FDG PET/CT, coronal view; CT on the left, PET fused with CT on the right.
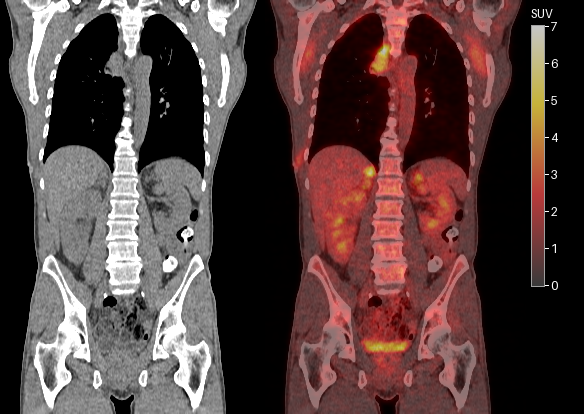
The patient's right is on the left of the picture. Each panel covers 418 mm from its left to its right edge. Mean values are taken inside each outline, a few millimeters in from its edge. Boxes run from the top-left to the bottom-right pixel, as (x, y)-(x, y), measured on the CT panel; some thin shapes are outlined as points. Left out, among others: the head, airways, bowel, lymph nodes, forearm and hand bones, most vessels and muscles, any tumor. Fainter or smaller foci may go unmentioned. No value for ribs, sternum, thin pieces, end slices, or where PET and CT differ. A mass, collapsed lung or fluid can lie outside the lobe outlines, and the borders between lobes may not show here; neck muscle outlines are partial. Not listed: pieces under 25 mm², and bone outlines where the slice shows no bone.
The plane lies in the back part of the trunk.
Structures:
- Right adrenal gland: (95, 170)-(107, 186)
- Urinary bladder: (98, 337)-(142, 355); peak SUV 5.5 in this picture
- Left kidney: (152, 184)-(190, 233); SUVmean 2.7, above the liver
- Right kidney: (61, 189)-(100, 263); SUVmean 2.7, above the liver
- Liver: (45, 146)-(103, 239); SUVmean 1.9
- Left lower lobe: (138, 73)-(204, 175); SUVmean 0.6, well below the liver
- Right lower lobe: (43, 79)-(122, 169); SUVmean 0.5, well below the liver
- Left upper lobe: (141, 15)-(202, 96); SUVmean 0.5, well below the liver
- Right upper lobe: (53, 15)-(117, 96); SUVmean 0.5, well below the liver
- Spleen: (155, 159)-(199, 198); SUVmean 1.8, similar to the liver
- Aorta: (134, 56)-(152, 147); SUVmean 1.7, similar to the liver
- Left iliac vein: (141, 277)-(154, 310); SUVmean 1.4, below the liver
- Right iliac vein: (95, 281)-(106, 306)
- Left gluteus medius: (191, 272)-(211, 336); SUVmean 0.9
- Right gluteus medius: (29, 274)-(52, 342); SUVmean 0.8
- Left gluteus minimus: (181, 288)-(199, 338); SUVmean 1.3
- Right gluteus minimus: outline (53, 281) (60, 288) (63, 296) (63, 317) (54, 331) (40, 340) (42, 333) (50, 323) (54, 310) (54, 298) (51, 291); SUVmean 0.9
- Left iliopsoas: outline (141, 199) (144, 202) (152, 235) (159, 253) (159, 286) (161, 288) (165, 287) (176, 272) (185, 266) (185, 274) (180, 284) (164, 304) (156, 304) (153, 301) (151, 288) (144, 273) (141, 234) (138, 229) (139, 221) (141, 220) (138, 206); SUVmean 1.0
- Right iliopsoas: outline (104, 199) (107, 199) (107, 213) (104, 217) (105, 256) (102, 264) (102, 273) (96, 282) (91, 285) (89, 301) (84, 304) (79, 301) (76, 294) (67, 284) (60, 264) (66, 266) (78, 281) (86, 280) (83, 262) (92, 241) (98, 210); SUVmean 1.1
- Left ilium and acetabulum: outline (194, 255) (198, 255) (202, 267) (191, 279) (182, 298) (179, 319) (184, 326) (184, 332) (168, 336) (165, 339) (165, 347) (168, 350) (167, 357) (165, 359) (156, 359) (155, 361) (152, 354) (160, 311) (182, 284); SUVmean 1.6
- Left inferior pubic (ischiopubic) ramus and ischium: (138, 369)-(147, 387); SUVmean 1.6
- Right ilium and acetabulum: outline (47, 255) (54, 257) (67, 286) (84, 307) (88, 361) (73, 355) (73, 352) (78, 347) (78, 339) (75, 335) (72, 332) (65, 332) (59, 329) (59, 324) (65, 316) (65, 305) (61, 288) (56, 279) (52, 274) (43, 271) (43, 262); SUVmean 1.6
- Right inferior pubic (ischiopubic) ramus and ischium: (92, 371)-(100, 387)
- Sacrum: (112, 288)-(135, 293)
- Left clavicle: (178, 0)-(188, 5)
- Right clavicle: (71, 0)-(79, 3)
- Left femur: (163, 330)-(209, 409); SUVmean 0.8
- Right femur: (34, 330)-(80, 409); SUVmean 0.8
- Left humerus: (207, 0)-(237, 18); SUVmean 0.6
- Right humerus: (22, 0)-(50, 10); SUVmean 0.4
- Left scapula: (218, 54)-(228, 106) and (207, 9)-(226, 35) and (191, 0)-(198, 12); SUVmean 1.3
- Right scapula: outline (51, 0) (53, 2) (67, 0) (68, 6) (64, 12) (56, 10) (44, 28) (34, 62) (33, 81) (37, 100) (33, 104) (29, 98) (28, 80) (28, 58) (34, 25) (32, 11) (45, 9); SUVmean 1.4
- Vertebrae (parts of 14 levels): (108, 0)-(129, 10) and (138, 0)-(156, 5) and (134, 7)-(138, 10) and (120, 9)-(141, 25) and (122, 26)-(139, 38) and (124, 39)-(137, 53) and (125, 52)-(133, 57) and (124, 109)-(128, 110) and (123, 118)-(130, 121) and (119, 122)-(131, 138) and (115, 139)-(133, 154) and (113, 157)-(137, 175) and (110, 178)-(138, 196) and (108, 200)-(137, 218) and (106, 221)-(137, 239) and (106, 242)-(139, 261) and (106, 262)-(141, 284); SUVmean 2.4
- Right ribs: (98, 0)-(108, 8) and (112, 9)-(119, 14) and (75, 24)-(83, 31) and (64, 41)-(68, 46) and (55, 54)-(60, 63) and (50, 71)-(55, 80) and (48, 88)-(52, 98) and (45, 105)-(50, 117) and (43, 124)-(47, 136) and (39, 148)-(42, 158) and (40, 178)-(42, 188)
- Left ribs: (144, 9)-(152, 16) and (176, 22)-(185, 33) and (191, 43)-(196, 51) and (199, 60)-(204, 68) and (202, 75)-(206, 85) and (203, 96)-(207, 106) and (204, 112)-(208, 125) and (204, 129)-(206, 141) and (205, 152)-(208, 164) and (202, 180)-(204, 190)
On PET there is increased uptake at (152, 176)-(154, 179), in or next to the left kidney (peak SUV 4.3 in this picture). Increased uptake in or close to the right kidney lies at (72, 219)-(76, 222) and (75, 244)-(77, 246); brightest of these: peak SUV 4.4 in this picture.
A focus of increased uptake lies in the chest, right of the midline, next to the right upper lobe and the spine, at (105, 43)-(125, 72); peak SUV 6.9 in this picture. There is a focus of increased uptake at the edge of the right adrenal gland (peak SUV 6.0 in this picture), at (100, 167)-(108, 175). Focal uptake at the level of the chest, 13 cm left of the midline, next to the left scapula, at (205, 45)-(218, 70): peak SUV 3.2 in this picture. There is a focus of increased uptake at the level of the chest, 14 cm right of the midline, next to the right scapula (peak SUV 3.2 in this picture), at (40, 49)-(45, 57).